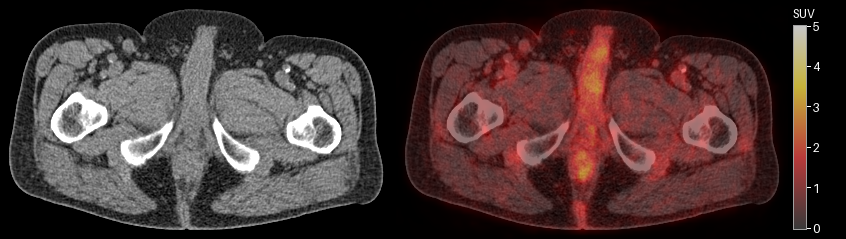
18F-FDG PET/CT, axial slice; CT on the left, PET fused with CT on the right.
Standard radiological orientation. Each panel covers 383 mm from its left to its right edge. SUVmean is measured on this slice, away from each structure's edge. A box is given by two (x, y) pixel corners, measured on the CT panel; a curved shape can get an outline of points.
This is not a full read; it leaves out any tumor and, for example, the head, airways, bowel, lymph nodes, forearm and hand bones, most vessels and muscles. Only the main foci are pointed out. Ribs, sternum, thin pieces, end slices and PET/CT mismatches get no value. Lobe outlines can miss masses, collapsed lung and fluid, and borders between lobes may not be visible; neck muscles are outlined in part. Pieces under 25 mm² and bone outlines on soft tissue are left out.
The slice passes through the pelvis.
| Structure | Location | Uptake |
|---|---|---|
| left gluteus maximus | (216, 160)-(354, 213) | SUVmean 0.6 |
| right gluteus maximus | (38, 147)-(152, 212) | SUVmean 0.6 |
| left iliopsoas | (298, 93)-(312, 107) | - |
| right iliopsoas | (84, 86)-(89, 92) | - |
| left inferior pubic (ischiopubic) ramus and ischium | (213, 117)-(258, 170) | SUVmean 0.7 |
| right inferior pubic (ischiopubic) ramus and ischium | (121, 122)-(172, 164) | SUVmean 0.6 |
| left femur | (287, 105)-(341, 153) | SUVmean 0.7 |
| right femur | (50, 92)-(106, 142) | SUVmean 0.6 |